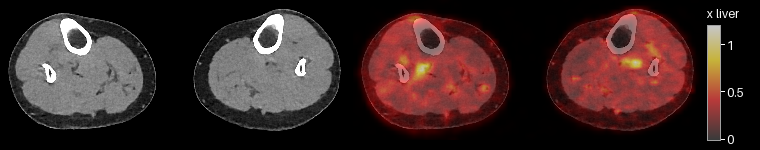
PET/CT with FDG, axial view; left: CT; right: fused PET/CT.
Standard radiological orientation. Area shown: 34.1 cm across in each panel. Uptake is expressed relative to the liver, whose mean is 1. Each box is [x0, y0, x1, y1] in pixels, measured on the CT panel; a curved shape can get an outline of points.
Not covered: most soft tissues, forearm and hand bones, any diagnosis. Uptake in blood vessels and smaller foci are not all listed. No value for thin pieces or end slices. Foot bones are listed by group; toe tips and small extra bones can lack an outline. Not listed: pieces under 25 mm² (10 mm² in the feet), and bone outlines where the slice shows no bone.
Lower legs.
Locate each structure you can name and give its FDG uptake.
[{"structure": "left fibula", "location": "[295, 58, 305, 75]"}, {"structure": "right fibula", "location": "[43, 62, 55, 81]"}, {"structure": "left tibia", "location": "[254, 13, 284, 54]", "uptake": "mean uptake 0.1 times the liver's"}, {"structure": "right tibia", "location": "[60, 18, 92, 55]", "uptake": "mean uptake 0.1 times the liver's"}]